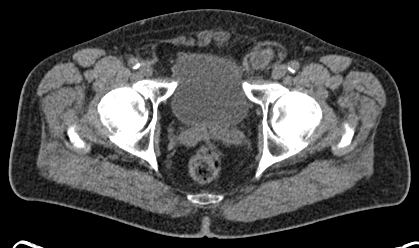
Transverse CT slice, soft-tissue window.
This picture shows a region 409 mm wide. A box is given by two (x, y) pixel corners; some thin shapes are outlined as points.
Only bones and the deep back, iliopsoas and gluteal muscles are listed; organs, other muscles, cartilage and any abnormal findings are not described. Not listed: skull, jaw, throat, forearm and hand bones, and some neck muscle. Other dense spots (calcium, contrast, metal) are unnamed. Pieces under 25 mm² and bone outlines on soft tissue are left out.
The slice passes through the pelvis.
The left hip bone around the acetabulum is at outline (245, 82) (249, 85) (276, 83) (287, 89) (288, 93) (275, 105) (275, 101) (268, 105) (268, 119) (273, 118) (276, 128) (283, 134) (301, 138) (305, 143) (301, 150) (269, 164) (261, 173) (257, 173) (257, 168) (263, 154) (263, 114) (243, 91) (242, 83). Right hip bone around the acetabulum at outline (142, 80) (176, 82) (173, 93) (156, 108) (153, 129) (155, 167) (111, 139) (117, 132) (131, 131) (142, 119) (142, 103) (128, 88). Coccyx or lowest sacrum at (189, 194)-(221, 204). Left femur at (271, 91)-(323, 142) and (336, 122)-(353, 149). Right femur: (97, 86)-(147, 136) and (67, 124)-(86, 149). Left gluteus maximus at (226, 154)-(370, 219). Right gluteus maximus at (43, 148)-(181, 214). Right gluteus medius: (42, 100)-(73, 147). The right gluteus minimus is at (74, 123)-(79, 130). Left iliopsoas: (291, 65)-(330, 88). Right iliopsoas: (94, 57)-(130, 81).